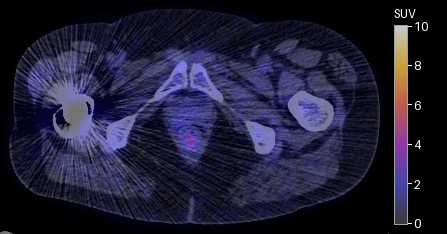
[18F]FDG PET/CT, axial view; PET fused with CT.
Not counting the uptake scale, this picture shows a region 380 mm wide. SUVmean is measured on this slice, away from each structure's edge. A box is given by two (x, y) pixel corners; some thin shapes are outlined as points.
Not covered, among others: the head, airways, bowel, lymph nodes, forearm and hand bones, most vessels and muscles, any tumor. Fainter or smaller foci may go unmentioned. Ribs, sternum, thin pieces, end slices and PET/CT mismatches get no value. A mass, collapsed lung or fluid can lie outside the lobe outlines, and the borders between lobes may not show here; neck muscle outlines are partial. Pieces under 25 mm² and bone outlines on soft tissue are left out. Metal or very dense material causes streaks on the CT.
The slice passes through the pelvis.
[{"structure": "left gluteus maximus", "location": "(235, 138)-(340, 203)", "uptake": "mean SUV 0.7"}, {"structure": "right gluteus maximus", "location": "(45, 152)-(150, 196)", "uptake": "mean SUV 0.8"}, {"structure": "left iliopsoas muscle", "location": "(281, 72)-(301, 93)", "uptake": "mean SUV 1.2"}, {"structure": "left pubis", "location": "(190, 61)-(224, 105)", "uptake": "mean SUV 1.7"}, {"structure": "left ischium", "location": "(244, 118)-(274, 153)", "uptake": "mean SUV 1.5"}, {"structure": "right pelvic bone", "location": "(105, 114)-(137, 150)", "uptake": "mean SUV 1.6"}, {"structure": "right pubis", "location": "outline (178, 61) (186, 63) (186, 85) (148, 102) (168, 79)", "uptake": "mean SUV 1.8"}, {"structure": "left femur", "location": "(288, 91)-(333, 131)", "uptake": "mean SUV 1.3"}, {"structure": "right femur", "location": "(54, 93)-(93, 138)", "uptake": "mean SUV 0.5"}]